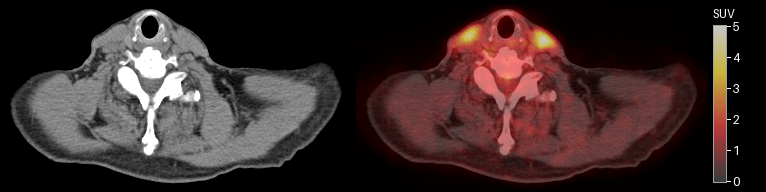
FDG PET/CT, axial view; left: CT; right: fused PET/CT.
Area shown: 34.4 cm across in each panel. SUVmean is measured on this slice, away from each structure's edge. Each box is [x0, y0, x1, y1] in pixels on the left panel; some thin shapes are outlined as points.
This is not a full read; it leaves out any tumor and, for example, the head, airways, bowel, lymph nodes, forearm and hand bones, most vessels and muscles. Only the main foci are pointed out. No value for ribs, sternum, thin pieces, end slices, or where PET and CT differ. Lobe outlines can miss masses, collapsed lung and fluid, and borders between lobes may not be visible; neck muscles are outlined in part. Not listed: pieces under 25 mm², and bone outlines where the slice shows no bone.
The slice passes through the lower neck.
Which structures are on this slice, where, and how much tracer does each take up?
| Structure | Location | Uptake |
|---|---|---|
| right lobe of the thyroid | [124, 35, 131, 47] | - |
| left paraspinal muscles (part) | [157, 106, 191, 148] | mean SUV 1.0 |
| right paraspinal muscles (part) | [106, 98, 139, 139] | mean SUV 0.8 |
| vertebrae (parts of three levels) | [120, 47, 176, 74] and [119, 67, 148, 108] and [152, 72, 185, 108] and [183, 92, 198, 100] and [143, 109, 156, 154] | mean SUV 1.6 |
There is a focus of increased uptake in the lower neck, left of the midline, in front of the spine (SUV up to 4.9 here), at [179, 32, 196, 47]. Focal uptake in the lower neck, right of the midline, in front of the spine, at [105, 28, 120, 41]: SUV up to 4.4 here.